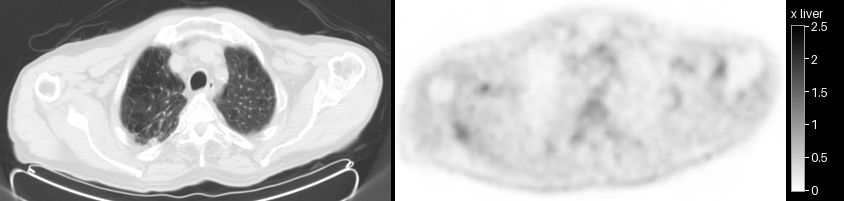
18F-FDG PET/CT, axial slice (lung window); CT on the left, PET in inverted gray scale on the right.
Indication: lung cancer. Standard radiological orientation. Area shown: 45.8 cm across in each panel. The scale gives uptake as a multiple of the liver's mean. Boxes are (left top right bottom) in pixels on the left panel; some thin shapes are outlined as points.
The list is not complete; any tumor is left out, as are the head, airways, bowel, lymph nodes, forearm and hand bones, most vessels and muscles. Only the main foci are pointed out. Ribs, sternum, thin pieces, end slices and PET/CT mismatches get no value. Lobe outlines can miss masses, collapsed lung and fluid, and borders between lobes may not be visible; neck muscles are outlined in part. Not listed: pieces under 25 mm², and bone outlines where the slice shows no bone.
Chest.
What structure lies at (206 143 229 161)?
Left deep back muscles, mean uptake 0.3 times the liver's.
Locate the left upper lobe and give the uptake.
At (214 47 275 135); mean uptake 0.2 times the liver's.
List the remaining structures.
Left ribs: (243 33 263 63) and (275 87 286 111) and (220 126 248 147) and (262 127 274 139)
Right scapula: outline 69,107 84,116 91,141 103,155 139,170 140,175 101,156 92,147 86,132 68,120
Right humerus: (35 72 60 100); mean uptake 0.2 times the liver's
Right ribs: (114 70 126 100) and (175 119 184 131) and (117 128 127 143) and (139 145 159 159)
Right upper lobe: (120 45 186 144); mean uptake 0.2 times the liver's
Right deep back muscles: (169 145 196 165); mean uptake 0.3 times the liver's
Left scapula: outline 321,80 338,101 323,106 299,138 287,146 275,149 267,163 263,164 261,161 275,147 297,136 307,125 312,113 313,98; mean uptake 0.5 times the liver's
Vertebrae (parts of two levels): (184 95 215 122) and (175 125 229 147) and (197 139 206 165); mean uptake 0.9 times the liver's
Left humerus: (325 52 365 98); mean uptake 0.1 times the liver's
Sternum: (171 17 225 40)